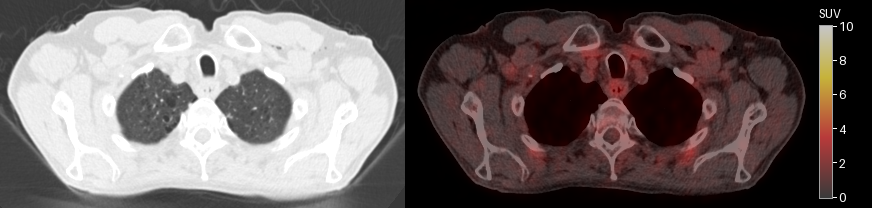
FDG PET/CT, axial view (lung window); CT on the left, PET fused with CT on the right.
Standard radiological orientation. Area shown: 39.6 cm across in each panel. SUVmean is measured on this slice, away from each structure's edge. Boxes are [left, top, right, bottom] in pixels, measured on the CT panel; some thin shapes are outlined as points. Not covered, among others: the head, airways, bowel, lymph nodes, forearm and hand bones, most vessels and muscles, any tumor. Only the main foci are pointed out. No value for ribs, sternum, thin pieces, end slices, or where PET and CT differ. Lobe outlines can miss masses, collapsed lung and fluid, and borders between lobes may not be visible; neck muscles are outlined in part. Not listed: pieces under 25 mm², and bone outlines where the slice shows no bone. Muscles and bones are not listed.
The slice passes through the thoracic inlet.
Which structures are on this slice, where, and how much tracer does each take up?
The left upper lobe is at [216, 70, 292, 144], SUVmean 0.6. Right upper lobe [117, 68, 196, 143]: SUVmean 0.6. Left thyroid lobe at [204, 48, 221, 60].
A focus of increased uptake lies in the lower neck or upper chest, near the midline, at [202, 83, 212, 93]; peak SUV 2.8 in this picture.